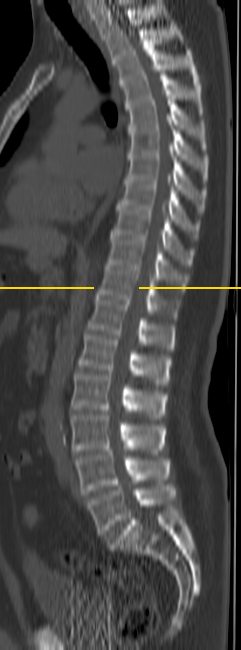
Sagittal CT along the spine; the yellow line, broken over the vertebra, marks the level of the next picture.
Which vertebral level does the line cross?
The slice is at T11.
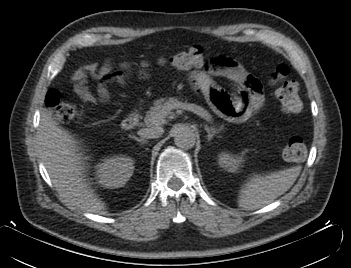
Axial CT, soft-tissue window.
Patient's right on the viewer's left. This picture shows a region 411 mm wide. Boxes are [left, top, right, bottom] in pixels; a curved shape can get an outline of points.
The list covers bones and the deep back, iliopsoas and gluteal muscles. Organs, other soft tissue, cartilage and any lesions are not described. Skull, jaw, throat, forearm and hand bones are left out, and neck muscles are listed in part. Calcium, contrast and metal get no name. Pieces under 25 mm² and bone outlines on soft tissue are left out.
Part of T10 at [173, 213, 184, 222]. T11 vertebra at [157, 149, 195, 205]. The left 8th rib is at [312, 102, 316, 115]. Left 9th rib: [307, 148, 315, 166]. The left 10th rib is at [254, 202, 278, 213]. Left 11th rib at [194, 179, 212, 204]. Right 7th rib at [48, 67, 56, 78]. Right 8th rib at [34, 111, 38, 126]. Right 9th rib: [40, 164, 50, 186]. Right 10th rib at [86, 214, 113, 222]. Right 11th rib at [146, 183, 158, 204]. Left deep back muscles: [183, 203, 234, 233]. Right deep back muscles: [121, 204, 173, 237].